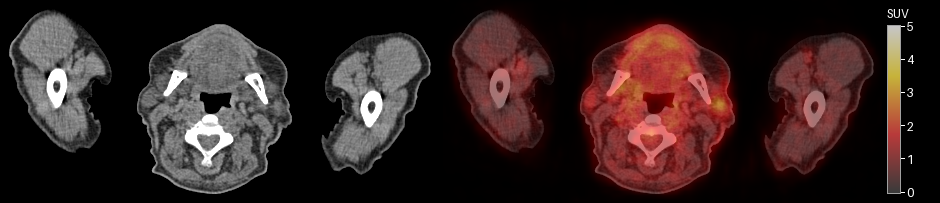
18F-FDG PET/CT, axial slice; left: CT; right: fused PET/CT.
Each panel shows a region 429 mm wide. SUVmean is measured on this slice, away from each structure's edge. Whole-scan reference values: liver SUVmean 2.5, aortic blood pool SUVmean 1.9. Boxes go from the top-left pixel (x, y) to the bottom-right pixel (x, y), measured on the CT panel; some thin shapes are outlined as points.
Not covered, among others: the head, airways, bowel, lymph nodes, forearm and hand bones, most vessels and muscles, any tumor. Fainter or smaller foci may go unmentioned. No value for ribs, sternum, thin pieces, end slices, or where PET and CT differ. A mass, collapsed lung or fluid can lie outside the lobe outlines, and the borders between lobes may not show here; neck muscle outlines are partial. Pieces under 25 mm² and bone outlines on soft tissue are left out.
Level of the upper cervical spine.
The left humerus is at (361, 90) to (381, 127), SUVmean 0.8. Right humerus (47, 68) to (66, 108): SUVmean 0.8. Cervical vertebrae (parts of two levels): (203, 115) to (216, 122) and outline (199, 122) (206, 128) (221, 126) (223, 134) (232, 135) (232, 142) (223, 145) (210, 157) (210, 165) (202, 164) (205, 158) (202, 151) (185, 139) (186, 132).